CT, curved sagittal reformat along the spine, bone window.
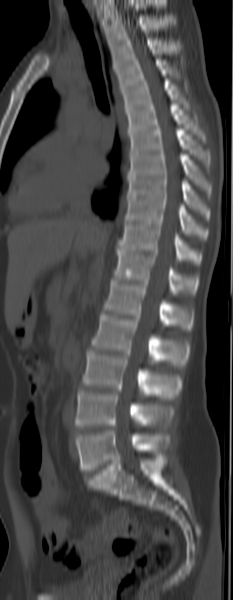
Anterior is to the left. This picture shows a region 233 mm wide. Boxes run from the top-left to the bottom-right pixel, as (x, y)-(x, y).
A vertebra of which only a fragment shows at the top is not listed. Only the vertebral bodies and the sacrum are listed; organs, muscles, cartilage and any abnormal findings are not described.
Vertebral levels from the top down:
T1: (97, 0)-(116, 20) (only partly shown)
T2: (105, 20)-(125, 39)
T3: (111, 44)-(132, 64)
T4: (117, 64)-(142, 84)
T5: (123, 85)-(150, 105)
T6: (128, 109)-(156, 129)
T7: (130, 130)-(161, 151)
T8: (131, 155)-(165, 174)
T9: (129, 178)-(165, 195)
T10: (128, 199)-(164, 221)
T11: (123, 225)-(158, 249)
T12: (117, 250)-(154, 279)
L1: (105, 284)-(144, 314)
L2: (95, 315)-(136, 349)
L3: (84, 354)-(125, 384)
L4: (76, 393)-(116, 424)
L5: (76, 430)-(117, 469)
Sacrum and coccyx: (88, 460)-(195, 589)